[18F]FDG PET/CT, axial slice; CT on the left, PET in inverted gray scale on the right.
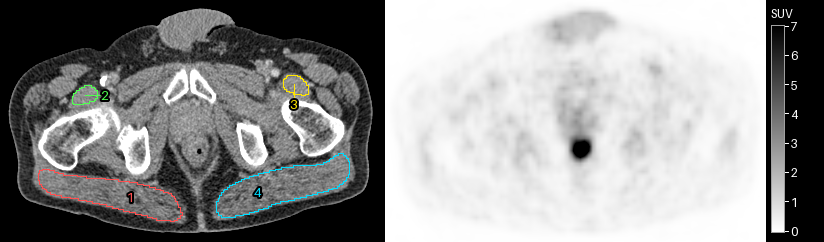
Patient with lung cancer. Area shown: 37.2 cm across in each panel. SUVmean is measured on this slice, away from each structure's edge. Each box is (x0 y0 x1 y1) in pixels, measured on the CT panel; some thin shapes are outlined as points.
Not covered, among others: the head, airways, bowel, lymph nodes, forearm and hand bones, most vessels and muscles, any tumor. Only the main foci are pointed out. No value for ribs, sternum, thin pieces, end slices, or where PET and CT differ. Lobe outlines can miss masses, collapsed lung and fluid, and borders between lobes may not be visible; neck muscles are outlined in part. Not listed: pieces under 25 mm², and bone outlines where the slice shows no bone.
The slice passes through the pelvis.
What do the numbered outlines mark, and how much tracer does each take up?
1: right gluteus maximus, SUVmean 0.5
2: right iliopsoas, SUVmean 0.9
3: left iliopsoas, SUVmean 0.8
4: left gluteus maximus, SUVmean 0.5
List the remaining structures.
Right femoral artery: (101 76 106 81)
Left ischium: (236 122 266 168); SUVmean 1.3
Left pubic body: (190 70 214 103); SUVmean 1.3
Right ischium: (119 127 149 174); SUVmean 1.2
Right hip bone: (163 70 188 104); SUVmean 1.4
Left femur: (281 99 343 155); SUVmean 0.5
Right femur: (38 107 120 169); SUVmean 0.4
Further areas of uptake in the abdomen or pelvis: (186 137 206 159); peak above SUV 7, the top of the scale.